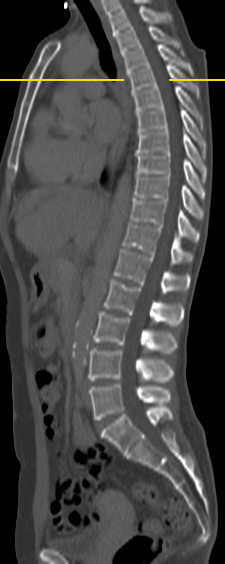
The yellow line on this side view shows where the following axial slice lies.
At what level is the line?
The line runs through the body of T5.
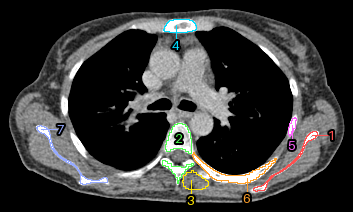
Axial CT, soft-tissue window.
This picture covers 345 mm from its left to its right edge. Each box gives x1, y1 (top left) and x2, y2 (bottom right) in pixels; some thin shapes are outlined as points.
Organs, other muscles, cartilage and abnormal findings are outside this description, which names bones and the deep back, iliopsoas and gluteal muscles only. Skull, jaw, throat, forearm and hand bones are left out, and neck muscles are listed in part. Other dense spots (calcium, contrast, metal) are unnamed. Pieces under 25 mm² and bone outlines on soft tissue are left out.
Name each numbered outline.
1: left scapula
2: T5 vertebra
3: left deep back muscles
4: sternum
5: left 5th rib
6: left 6th rib
7: right scapula
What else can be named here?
Part of T6: x1=200 y1=172 x2=208 y2=177
Left 3rd rib: x1=260 y1=46 x2=279 y2=65
Left 4th rib: x1=289 y1=80 x2=296 y2=96
Right 3rd rib: x1=69 y1=63 x2=81 y2=79
Right 4th rib: x1=62 y1=97 x2=67 y2=114
Right 5th rib: x1=71 y1=133 x2=85 y2=157
Right 6th rib: x1=125 y1=153 x2=162 y2=176
Right deep back muscles: x1=145 y1=169 x2=173 y2=188